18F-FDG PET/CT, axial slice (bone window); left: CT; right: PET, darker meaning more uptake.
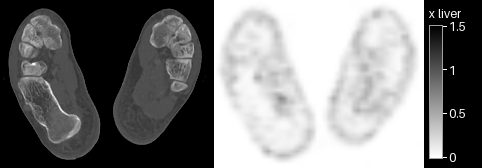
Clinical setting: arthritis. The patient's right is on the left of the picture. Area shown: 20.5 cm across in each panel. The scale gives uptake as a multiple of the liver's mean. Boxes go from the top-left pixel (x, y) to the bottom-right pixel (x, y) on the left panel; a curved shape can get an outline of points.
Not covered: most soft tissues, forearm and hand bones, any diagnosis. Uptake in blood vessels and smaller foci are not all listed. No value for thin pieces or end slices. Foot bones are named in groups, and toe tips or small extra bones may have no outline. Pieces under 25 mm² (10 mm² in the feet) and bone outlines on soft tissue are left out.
Ankle or foot level.
| Structure | Location | Uptake |
|---|---|---|
| left tarsal bones | (150, 14) to (194, 91) | about 0.1 x liver |
| right tarsal bones | (18, 14) to (80, 143) | about 0.1 x liver |